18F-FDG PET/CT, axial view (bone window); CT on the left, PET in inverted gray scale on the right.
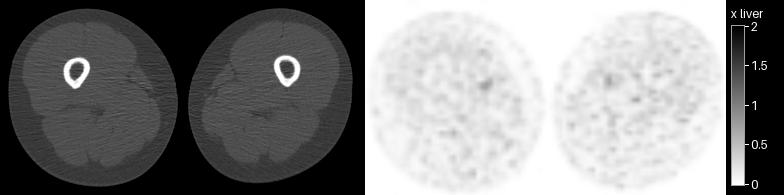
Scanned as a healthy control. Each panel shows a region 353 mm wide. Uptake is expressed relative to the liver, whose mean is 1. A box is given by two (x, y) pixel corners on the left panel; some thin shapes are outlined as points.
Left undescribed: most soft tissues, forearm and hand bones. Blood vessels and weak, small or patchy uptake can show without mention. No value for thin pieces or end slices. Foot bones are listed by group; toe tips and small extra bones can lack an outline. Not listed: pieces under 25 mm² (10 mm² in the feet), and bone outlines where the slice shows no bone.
Thigh level.
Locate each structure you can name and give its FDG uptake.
Left femur, (273, 53)-(300, 87), mean uptake 0.2 times the liver's. Right femur (62, 56)-(90, 89): mean uptake 0.2 times the liver's.